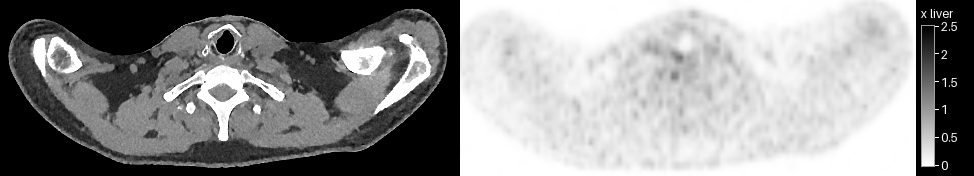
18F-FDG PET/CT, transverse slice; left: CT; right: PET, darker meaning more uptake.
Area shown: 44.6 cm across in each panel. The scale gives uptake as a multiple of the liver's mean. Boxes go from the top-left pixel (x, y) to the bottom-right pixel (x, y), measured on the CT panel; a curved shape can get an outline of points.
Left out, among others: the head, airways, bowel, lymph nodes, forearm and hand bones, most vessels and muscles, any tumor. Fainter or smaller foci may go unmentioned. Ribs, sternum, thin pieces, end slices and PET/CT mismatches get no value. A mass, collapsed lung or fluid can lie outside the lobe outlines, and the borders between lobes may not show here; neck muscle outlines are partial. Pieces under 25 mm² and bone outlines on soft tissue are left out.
Level of the thoracic inlet.
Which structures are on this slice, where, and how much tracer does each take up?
| Structure | Location | Uptake |
|---|---|---|
| left thyroid lobe | (244, 43) to (250, 49) | - |
| left deep back muscles | (231, 108) to (257, 137) | mean uptake 0.4 times the liver's |
| right deep back muscles | (184, 107) to (214, 135) | mean uptake 0.3 times the liver's |
| left clavicle | (334, 47) to (384, 72) | mean uptake 0.3 times the liver's |
| right clavicle | (47, 37) to (88, 71) | mean uptake 0.3 times the liver's |
| left scapula | outline (405, 34) (418, 41) (429, 66) (429, 76) (406, 96) (370, 119) (368, 116) (373, 110) (410, 71) (411, 57) (400, 40) | mean uptake 0.2 times the liver's |
| right scapula | outline (33, 37) (45, 40) (46, 77) (60, 102) (43, 88) (24, 54) | mean uptake 0.3 times the liver's |
| vertebrae (parts of two levels) | (204, 66) to (241, 88) and outline (202, 92) (222, 104) (236, 93) (246, 95) (247, 99) (229, 113) (226, 140) (219, 137) (218, 116) (211, 106) (199, 99) and (185, 100) to (197, 114) and (248, 103) to (261, 114) | mean uptake 0.7 times the liver's |
| right rib | outline (199, 72) (202, 73) (200, 82) (187, 87) (171, 100) (166, 100) (163, 97) (164, 93) (175, 85) | - |
| left rib | outline (243, 71) (273, 85) (283, 93) (282, 100) (277, 100) (255, 84) (244, 81) | - |